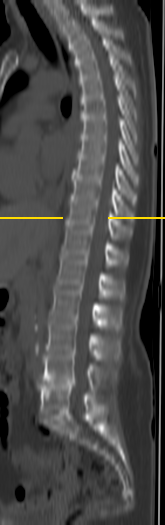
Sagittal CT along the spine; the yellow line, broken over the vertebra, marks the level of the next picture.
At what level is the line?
Level: T11.
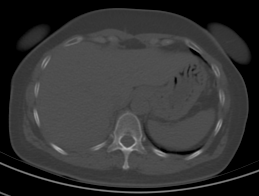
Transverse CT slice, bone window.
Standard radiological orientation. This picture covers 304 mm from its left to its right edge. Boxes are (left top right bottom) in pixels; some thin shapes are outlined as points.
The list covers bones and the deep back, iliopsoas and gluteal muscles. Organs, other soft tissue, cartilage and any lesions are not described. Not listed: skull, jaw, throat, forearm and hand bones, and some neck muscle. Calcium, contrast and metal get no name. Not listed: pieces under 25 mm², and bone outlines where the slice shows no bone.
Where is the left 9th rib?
At (214 119 222 134).
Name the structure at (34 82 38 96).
Right 8th rib.
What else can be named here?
Right deep back muscles: (78 151 122 167)
Left 11th rib: (151 148 167 157)
Left 7th rib: (212 65 219 77)
Right 9th rib: (34 109 39 126)
Right 6th rib: (65 37 80 46)
Part of T10: (123 155 128 168)
Right 11th rib: (91 142 107 149)
Right 10th rib: (51 143 66 154)
Left 8th rib: (219 90 224 104)
Left 6th rib: (189 42 201 53)
T11 vertebra: (107 112 145 154)
Left deep back muscles: (130 154 175 173)
Right 7th rib: (41 56 49 68)
Left 10th rib: (185 150 202 159)